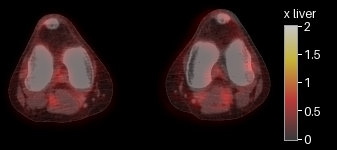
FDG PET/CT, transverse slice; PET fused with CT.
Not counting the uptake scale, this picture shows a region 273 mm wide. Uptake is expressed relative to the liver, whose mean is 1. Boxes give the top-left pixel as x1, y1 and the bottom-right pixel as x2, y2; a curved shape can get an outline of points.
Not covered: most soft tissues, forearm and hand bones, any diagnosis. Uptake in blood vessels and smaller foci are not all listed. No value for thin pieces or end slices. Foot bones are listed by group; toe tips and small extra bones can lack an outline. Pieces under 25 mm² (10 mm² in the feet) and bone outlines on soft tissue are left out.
Knee region.
Left femur, x1=186 y1=38 x2=253 y2=88, about 0.1 x liver. Right femur x1=59 y1=46 x2=93 y2=89 and x1=25 y1=44 x2=54 y2=91: about 0.1 x liver. Left kneecap at x1=215 y1=13 x2=229 y2=23. Right kneecap: x1=44 y1=18 x2=59 y2=28.